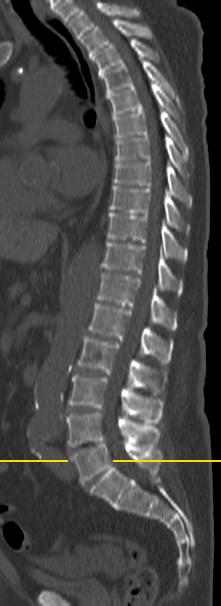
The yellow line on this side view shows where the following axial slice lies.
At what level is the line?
The line crosses the L5 vertebral body.
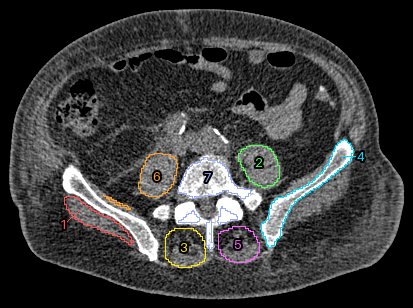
Transverse CT slice, soft-tissue window.
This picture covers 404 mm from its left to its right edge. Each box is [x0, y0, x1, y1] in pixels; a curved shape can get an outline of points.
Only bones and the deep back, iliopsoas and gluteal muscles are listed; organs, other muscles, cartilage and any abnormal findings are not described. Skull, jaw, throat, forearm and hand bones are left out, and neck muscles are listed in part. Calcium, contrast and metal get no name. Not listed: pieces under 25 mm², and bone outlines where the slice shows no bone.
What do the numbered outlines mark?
1: right gluteus medius
2: left psoas
3: right deep back muscles
4: left ilium
5: left deep back muscles
6: right psoas and iliacus
7: L5 vertebra
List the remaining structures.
Right ilium: outline 71,163 104,202 144,220 157,242 156,261 151,261 141,252 131,231 113,216 100,212 63,187 64,169
Sacrum: [174, 203, 191, 218] and [155, 205, 170, 219] and [245, 194, 260, 210]
Left gluteus medius: outline 342,169 347,169 350,174 345,192 327,209 288,227 286,222 292,208